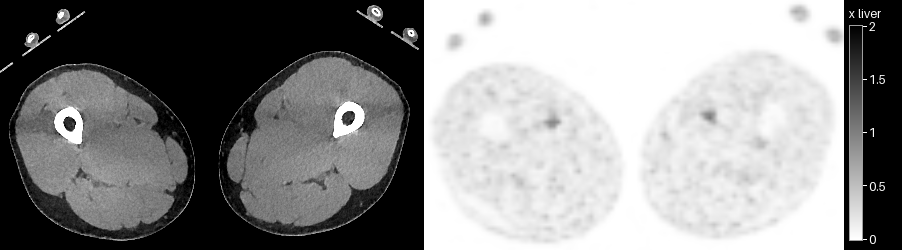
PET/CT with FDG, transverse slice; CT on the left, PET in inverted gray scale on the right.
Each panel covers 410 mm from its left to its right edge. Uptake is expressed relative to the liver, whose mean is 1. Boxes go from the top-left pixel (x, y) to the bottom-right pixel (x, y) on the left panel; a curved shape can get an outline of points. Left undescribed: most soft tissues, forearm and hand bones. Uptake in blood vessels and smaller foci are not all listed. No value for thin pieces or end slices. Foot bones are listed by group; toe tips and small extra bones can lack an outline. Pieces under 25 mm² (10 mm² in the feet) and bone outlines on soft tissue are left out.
Thigh level.
Left femur (333, 100) to (365, 136): mean uptake 0.1 times the liver's. Right femur (54, 106) to (82, 143): mean uptake 0.1 times the liver's.